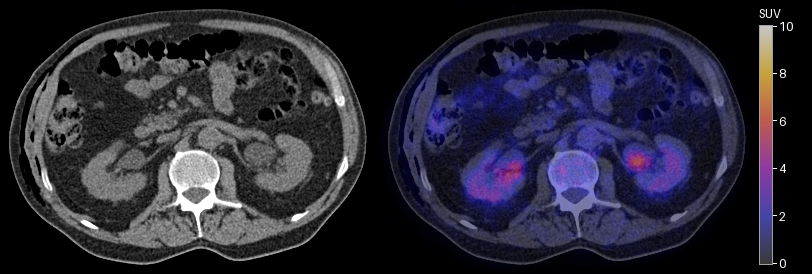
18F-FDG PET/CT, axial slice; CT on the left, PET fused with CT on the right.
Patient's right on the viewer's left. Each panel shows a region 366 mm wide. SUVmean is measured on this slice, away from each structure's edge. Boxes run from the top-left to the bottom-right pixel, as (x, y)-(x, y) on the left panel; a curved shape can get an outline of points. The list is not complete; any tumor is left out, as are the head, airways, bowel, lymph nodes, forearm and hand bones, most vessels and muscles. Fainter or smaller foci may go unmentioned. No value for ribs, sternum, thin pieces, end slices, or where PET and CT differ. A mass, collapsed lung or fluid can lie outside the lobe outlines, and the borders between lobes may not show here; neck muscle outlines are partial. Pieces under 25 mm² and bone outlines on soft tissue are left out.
The slice passes through the abdomen.
Outlined structures:
- Left kidney: (255, 133)-(311, 191); mean SUV 2.4
- Right kidney: (83, 141)-(145, 200); mean SUV 2.4
- Pancreas: (146, 112)-(179, 129); mean SUV 1.2
- Aorta: (198, 126)-(220, 148); mean SUV 1.9
- IVC: (158, 133)-(174, 142)
- Left paraspinal muscles: (204, 209)-(276, 242); mean SUV 0.8
- Right paraspinal muscles: (127, 215)-(193, 243); mean SUV 0.6
- Left psoas muscle: (221, 161)-(233, 194)
- Right psoas muscle: (158, 167)-(170, 199)
- Vertebra: outline (189, 150) (200, 150) (213, 156) (219, 167) (214, 195) (218, 200) (240, 204) (214, 202) (210, 208) (201, 209) (199, 228) (202, 236) (198, 236) (195, 213) (181, 208) (180, 203) (172, 205) (177, 202) (178, 190) (169, 177) (169, 167) (177, 153); mean SUV 2.1
- Right ribs: (41, 169)-(51, 189) and (81, 220)-(96, 228)
- Left ribs: (335, 96)-(343, 105) and (338, 156)-(347, 177) and (292, 212)-(307, 220)
On PET there is increased uptake at (249, 154)-(266, 168), in or next to the left kidney (SUV up to 5.7 here). On PET there is increased uptake at (121, 163)-(141, 181), in or next to the right kidney (SUV up to 5.0 here).